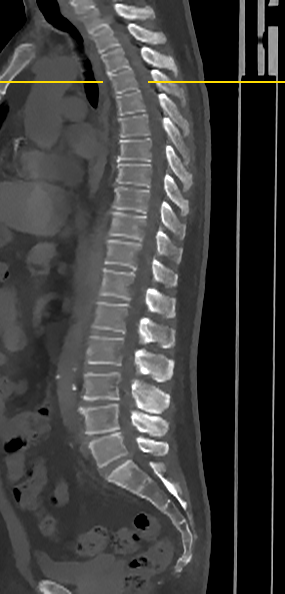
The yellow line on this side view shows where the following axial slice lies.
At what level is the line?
The line crosses the T4 vertebral body.
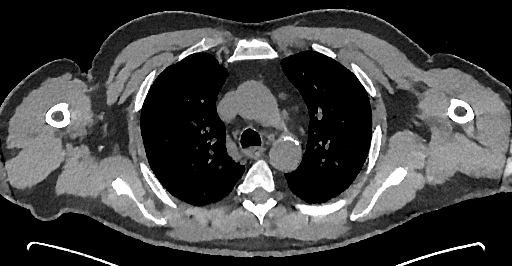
CT, axial slice, soft-tissue window.
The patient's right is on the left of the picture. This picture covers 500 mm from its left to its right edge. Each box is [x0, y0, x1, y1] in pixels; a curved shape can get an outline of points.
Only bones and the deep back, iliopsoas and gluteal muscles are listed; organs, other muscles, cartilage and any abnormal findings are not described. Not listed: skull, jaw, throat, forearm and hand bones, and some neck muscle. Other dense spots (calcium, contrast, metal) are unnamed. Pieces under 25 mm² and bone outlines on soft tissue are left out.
[{"structure": "T4 vertebra", "location": "[240, 161, 274, 192] and [243, 201, 276, 223]"}, {"structure": "left 2nd rib", "location": "[312, 44, 334, 57]"}, {"structure": "left 3rd rib", "location": "[352, 64, 374, 95]"}, {"structure": "left 4th rib", "location": "[368, 125, 380, 172]"}, {"structure": "left 5th rib", "location": "[295, 201, 345, 214]"}, {"structure": "right 2nd rib", "location": "[178, 39, 205, 58]"}, {"structure": "right 3rd rib", "location": "[135, 70, 154, 109]"}, {"structure": "right 4th rib", "location": "outline 140,162 153,174 166,197 174,206 161,200 155,194 144,177"}, {"structure": "right 5th rib", "location": "[238, 186, 241, 195]"}, {"structure": "sternum", "location": "[230, 39, 276, 61]"}, {"structure": "left humerus", "location": "[448, 98, 473, 123]"}, {"structure": "right humerus", "location": "[44, 103, 69, 128]"}, {"structure": "left scapula", "location": "outline 401,167 406,170 406,175 401,182 384,189 366,214 351,218 353,213 361,213 370,205 391,173"}, {"structure": "right scapula", "location": "outline 116,178 122,179 131,190 135,200 149,215 156,219 163,218 165,221 156,223 141,212 140,207 129,195 118,194 112,185"}, {"structure": "left deep back muscles", "location": "[266, 207, 302, 232]"}, {"structure": "right deep back muscles", "location": "[218, 208, 256, 232]"}]